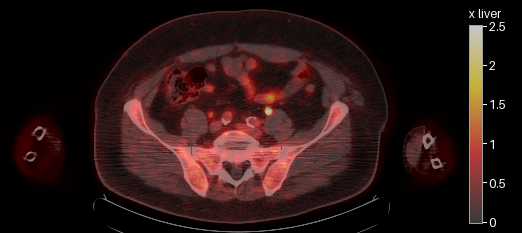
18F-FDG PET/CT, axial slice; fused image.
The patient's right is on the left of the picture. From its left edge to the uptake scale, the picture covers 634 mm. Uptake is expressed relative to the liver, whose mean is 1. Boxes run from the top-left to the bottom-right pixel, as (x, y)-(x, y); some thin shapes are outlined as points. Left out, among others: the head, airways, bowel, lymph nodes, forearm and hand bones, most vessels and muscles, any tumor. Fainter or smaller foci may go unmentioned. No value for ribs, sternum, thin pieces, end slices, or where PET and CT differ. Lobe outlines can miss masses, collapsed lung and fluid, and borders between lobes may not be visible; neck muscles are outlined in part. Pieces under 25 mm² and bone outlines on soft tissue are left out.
Pelvic level.
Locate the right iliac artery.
At (222, 112)-(231, 123).
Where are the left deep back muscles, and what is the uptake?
At (240, 180)-(261, 199); mean uptake 0.4 times the liver's.
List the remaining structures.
Right ilium: outline (134, 99) (140, 103) (144, 121) (155, 134) (168, 144) (190, 148) (190, 155) (203, 171) (207, 182) (203, 196) (197, 193) (186, 180) (178, 157) (152, 135) (140, 129) (124, 110) (124, 105); mean uptake 0.9 times the liver's
Left gluteus medius: (290, 119)-(349, 174); mean uptake 0.3 times the liver's
Right gluteus medius: (121, 120)-(181, 174); mean uptake 0.3 times the liver's
Left ilium: outline (335, 102) (347, 108) (340, 122) (298, 153) (289, 165) (280, 186) (267, 195) (263, 181) (269, 168) (280, 157) (282, 148) (302, 145) (314, 139) (325, 127) (331, 107); mean uptake 0.8 times the liver's
Left iliac vein: (236, 124)-(261, 137)
Left gluteus maximus: (283, 163)-(343, 196); mean uptake 0.2 times the liver's
Right iliopsoas: (147, 110)-(206, 145); mean uptake 0.3 times the liver's
Right deep back muscles: (209, 181)-(231, 199); mean uptake 0.4 times the liver's
Right iliac vein: (210, 121)-(221, 132)
Right gluteus maximus: outline (127, 161) (177, 179) (186, 187) (186, 194) (179, 194) (152, 184) (131, 170); mean uptake 0.3 times the liver's
Sacrum: (192, 144)-(280, 186); mean uptake 0.8 times the liver's
Left iliac artery: (246, 117)-(260, 127)
Left iliopsoas: (263, 110)-(328, 144); mean uptake 0.3 times the liver's
Vertebra: (214, 131)-(256, 144)
There is also increased uptake at (265, 108)-(270, 113) (peak above 2.5 times the liver's mean, the top of the scale), outside the named organs.